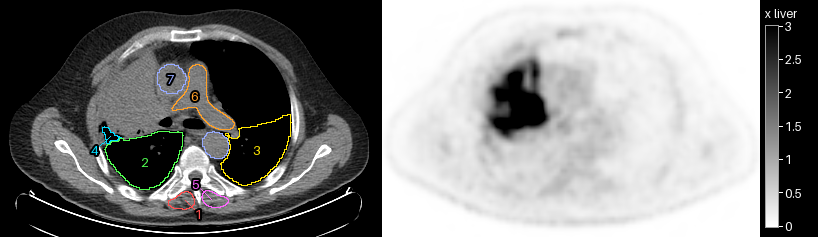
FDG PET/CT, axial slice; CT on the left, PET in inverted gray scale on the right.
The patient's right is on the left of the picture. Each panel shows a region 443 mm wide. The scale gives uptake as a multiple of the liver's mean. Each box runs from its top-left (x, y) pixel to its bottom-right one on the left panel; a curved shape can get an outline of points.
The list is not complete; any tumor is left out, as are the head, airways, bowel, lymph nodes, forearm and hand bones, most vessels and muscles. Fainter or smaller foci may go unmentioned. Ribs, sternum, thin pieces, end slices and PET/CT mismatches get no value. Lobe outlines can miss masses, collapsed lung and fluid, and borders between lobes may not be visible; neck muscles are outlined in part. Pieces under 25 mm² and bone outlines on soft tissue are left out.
Thoracic level.
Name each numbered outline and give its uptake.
1: right deep back muscles, mean uptake 0.3 times the liver's
2: right lower lobe, mean uptake 0.5 times the liver's
3: left lower lobe, mean uptake 0.2 times the liver's
4: right upper lobe
5: left deep back muscles, mean uptake 0.4 times the liver's
6: pulmonary artery, mean uptake 0.7 times the liver's
7: aorta, mean uptake 0.7 times the liver's
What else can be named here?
Right middle lobe: (106, 98) to (110, 113)
Left upper lobe: (191, 41) to (290, 127); mean uptake 0.2 times the liver's
Left scapula: outline (322, 145) (329, 147) (328, 153) (316, 158) (310, 168) (299, 178) (285, 187) (270, 193) (272, 189) (283, 186) (307, 169)
Right scapula: outline (59, 140) (68, 145) (78, 165) (87, 175) (105, 184) (113, 191) (108, 191) (82, 173) (73, 157) (61, 151) (55, 145) (55, 142)
Sternum: (170, 30) to (201, 41)
Vertebrae (parts of two levels): (181, 146) to (208, 169) and outline (186, 170) (191, 170) (187, 174) (190, 183) (186, 184) (175, 196) (170, 197) (170, 190) (182, 179) and outline (200, 170) (204, 170) (209, 179) (212, 182) (216, 182) (222, 188) (223, 193) (220, 194) (201, 183) (203, 174) and (193, 187) to (199, 201)
Right ribs: (122, 41) to (140, 57) and (96, 147) to (107, 174) and outline (177, 166) (181, 176) (170, 187) (166, 198) (152, 198) (151, 195) (173, 176) and (120, 186) to (138, 199)
Left ribs: (291, 98) to (298, 140) and outline (211, 166) (221, 177) (244, 192) (228, 195) (225, 188) (210, 175) (209, 168) and (261, 167) to (284, 187)
Increased uptake in the chest, right of the midline, next to the right lower lobe covers (104, 57) to (168, 139) (peak above 3 times the liver's mean, the top of the scale).